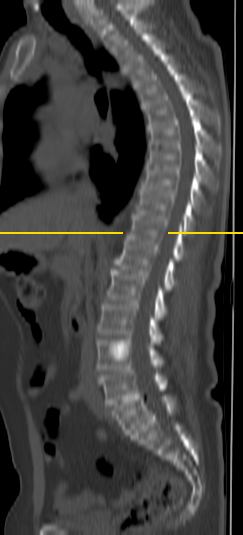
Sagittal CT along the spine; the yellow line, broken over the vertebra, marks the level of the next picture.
Level: T11.
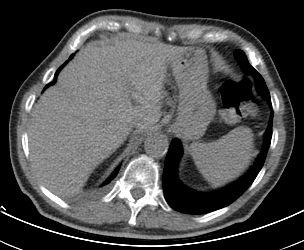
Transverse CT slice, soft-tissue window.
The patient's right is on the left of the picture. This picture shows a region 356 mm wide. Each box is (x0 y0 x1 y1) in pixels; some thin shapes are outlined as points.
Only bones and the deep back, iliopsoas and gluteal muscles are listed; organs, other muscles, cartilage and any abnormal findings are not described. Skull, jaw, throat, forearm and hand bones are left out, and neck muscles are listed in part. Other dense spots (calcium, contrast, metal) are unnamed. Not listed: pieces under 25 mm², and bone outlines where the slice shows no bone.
Anatomy:
- Part of T10: (129 203 141 223)
- T11: (119 157 157 205)
- Left rib 6: (250 57 261 68)
- Left rib 7: (271 95 278 110)
- Left rib 8: (271 131 277 148)
- Left rib 9: (250 169 264 188)
- Left rib 10: (195 208 227 221)
- Left rib 11: (156 190 169 210)
- Right rib 7: (43 68 53 82)
- Right rib 8: (26 95 33 110)
- Right rib 9: (22 134 27 156)
- Right rib 10: (41 187 68 207)
- Right rib 11: (104 183 118 200)
- Left paraspinal muscles: (138 209 185 228)
- Right paraspinal muscles: (83 202 129 221)